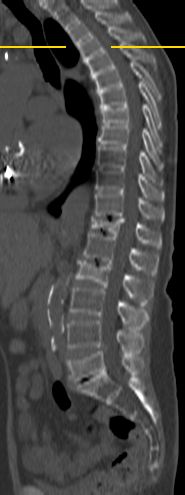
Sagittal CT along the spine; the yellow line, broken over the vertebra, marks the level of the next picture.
The line runs through the body of T3.
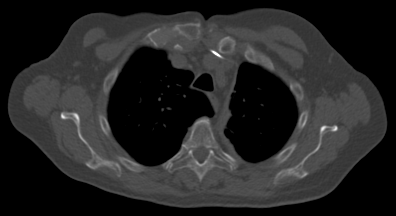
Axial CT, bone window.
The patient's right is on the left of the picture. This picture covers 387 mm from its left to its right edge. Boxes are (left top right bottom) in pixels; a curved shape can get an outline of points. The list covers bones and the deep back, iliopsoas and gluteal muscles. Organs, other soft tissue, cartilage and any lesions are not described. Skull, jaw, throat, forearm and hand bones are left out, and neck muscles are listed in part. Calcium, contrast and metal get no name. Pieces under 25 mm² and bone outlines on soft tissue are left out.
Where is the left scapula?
Outline 322,125 335,125 337,129 322,136 319,148 304,163 307,173 302,177 287,175 276,180 275,176 280,170 294,166 316,147.
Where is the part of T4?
Outline 212,150 217,158 231,166 230,171 212,166 201,178 189,166 169,171 169,167 189,151 202,164.
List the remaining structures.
Right clavicle: (174 42 181 48)
Left clavicle: (217 36 235 55)
T3 vertebra: (188 120 216 146)
Left deep back muscles: (204 169 234 186)
Right ribs: (103 70 117 94) and (100 115 110 136) and (164 144 187 167) and (120 158 145 171)
Right deep back muscles: (168 169 196 189)
Left ribs: (244 49 273 69) and (291 83 302 100) and (298 112 307 129) and (274 144 294 163) and (216 146 235 165)
Right scapula: outline 62,112 76,112 79,115 82,136 100,156 118,162 119,173 107,166 91,168 86,164 90,152 79,138 75,123 63,119